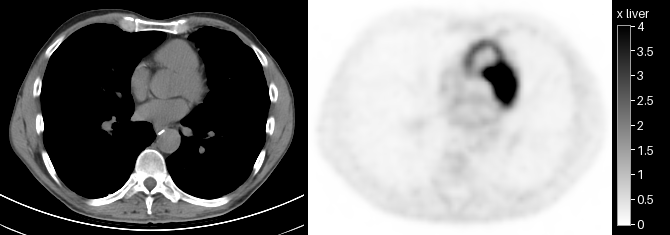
PET/CT with FDG, axial slice; CT on the left, PET in inverted gray scale on the right.
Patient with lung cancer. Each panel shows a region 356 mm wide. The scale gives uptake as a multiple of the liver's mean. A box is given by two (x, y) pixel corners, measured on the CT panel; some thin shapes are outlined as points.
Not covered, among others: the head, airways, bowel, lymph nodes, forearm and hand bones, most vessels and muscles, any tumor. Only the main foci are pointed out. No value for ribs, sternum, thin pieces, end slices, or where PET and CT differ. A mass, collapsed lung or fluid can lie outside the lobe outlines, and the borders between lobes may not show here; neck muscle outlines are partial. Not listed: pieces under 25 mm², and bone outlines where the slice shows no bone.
Thoracic level.
The left lower lobe is at (166, 107)-(267, 199), mean uptake 0.3 times the liver's. Right lower lobe, (43, 109)-(155, 197), mean uptake 0.2 times the liver's. Right middle lobe (42, 24)-(165, 114): mean uptake 0.2 times the liver's. The left upper lobe is at (189, 27)-(269, 123), mean uptake 0.3 times the liver's. Myocardium, (179, 71)-(203, 98), peak above 4 times the liver's mean, the top of the scale. The left atrium is at (138, 98)-(188, 124), mean uptake 0.8 times the liver's. The right atrium is at (128, 61)-(148, 98), mean uptake 0.8 times the liver's. Left ventricle at (177, 79)-(183, 90). Right ventricle, (156, 41)-(198, 73), mean uptake 1.8 times the liver's. Aorta (149, 73)-(174, 97) and (157, 129)-(180, 152): mean uptake 0.7 times the liver's. The left deep back muscles are at (153, 197)-(191, 215), mean uptake 0.5 times the liver's. The right deep back muscles are at (114, 195)-(145, 214), mean uptake 0.5 times the liver's. Sternum: (136, 19)-(176, 32). Vertebrae (parts of two levels): (127, 149)-(177, 201) and (146, 197)-(152, 212). Right ribs: (46, 40)-(60, 56) and (33, 78)-(40, 96) and (37, 115)-(42, 134) and (43, 153)-(57, 182) and outline (133, 174) (135, 182) (122, 196) (103, 204) (92, 205) (90, 203) (92, 200) (107, 197) (118, 191). Left ribs at (253, 47)-(267, 66) and (269, 84)-(276, 102) and (266, 119)-(273, 134) and (253, 151)-(264, 173) and outline (167, 175) (178, 189) (192, 197) (204, 200) (227, 197) (228, 200) (215, 206) (186, 201) (166, 185).